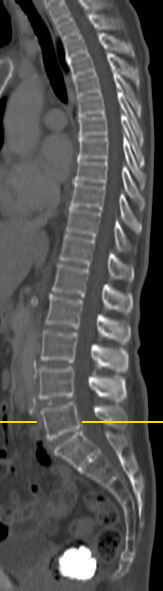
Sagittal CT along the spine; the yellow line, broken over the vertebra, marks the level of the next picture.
The slice is at L5.
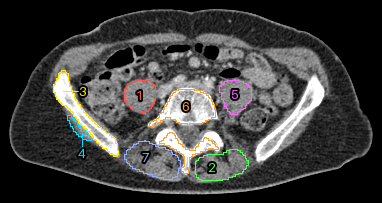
Transverse CT slice, soft-tissue window.
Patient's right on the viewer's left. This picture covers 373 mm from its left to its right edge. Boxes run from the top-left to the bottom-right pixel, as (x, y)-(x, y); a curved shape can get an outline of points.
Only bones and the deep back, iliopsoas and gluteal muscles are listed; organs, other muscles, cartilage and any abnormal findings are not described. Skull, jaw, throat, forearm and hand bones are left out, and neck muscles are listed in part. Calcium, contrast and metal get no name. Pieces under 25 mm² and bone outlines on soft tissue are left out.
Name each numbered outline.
1: right psoas
2: left deep back muscles
3: right ilium
4: right gluteus medius
5: left psoas
6: L5 vertebra
7: right deep back muscles
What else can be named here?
Left ilium: outline (312, 75) (323, 87) (319, 105) (309, 109) (279, 146) (258, 162) (256, 147) (292, 114)
Left gluteus medius: (287, 115)-(311, 143)